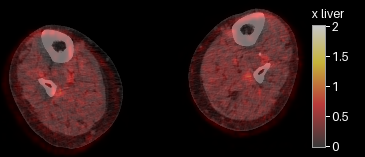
[18F]FDG PET/CT, axial view; fused image.
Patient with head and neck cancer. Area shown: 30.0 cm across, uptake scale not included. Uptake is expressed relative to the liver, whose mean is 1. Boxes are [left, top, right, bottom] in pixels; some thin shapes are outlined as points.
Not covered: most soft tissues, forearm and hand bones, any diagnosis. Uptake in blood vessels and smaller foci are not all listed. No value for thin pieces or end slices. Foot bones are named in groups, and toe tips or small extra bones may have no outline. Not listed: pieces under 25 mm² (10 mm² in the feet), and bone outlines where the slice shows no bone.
Lower legs.
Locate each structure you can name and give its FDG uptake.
Left fibula at [253, 63, 269, 82]. Right fibula: [39, 78, 56, 96]. Left tibia, [231, 12, 264, 46], mean uptake 0.1 times the liver's. Right tibia, [41, 29, 73, 63], mean uptake 0.1 times the liver's.